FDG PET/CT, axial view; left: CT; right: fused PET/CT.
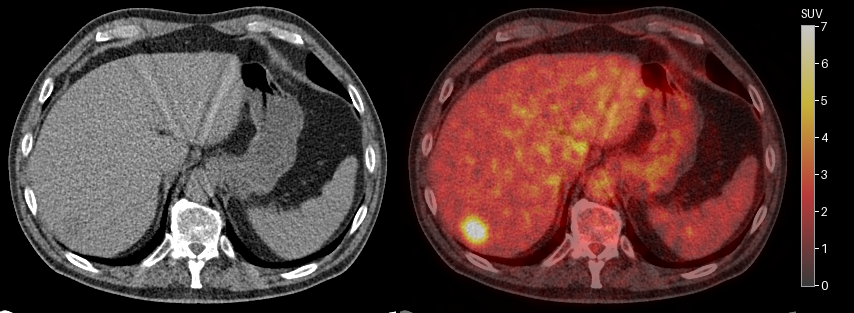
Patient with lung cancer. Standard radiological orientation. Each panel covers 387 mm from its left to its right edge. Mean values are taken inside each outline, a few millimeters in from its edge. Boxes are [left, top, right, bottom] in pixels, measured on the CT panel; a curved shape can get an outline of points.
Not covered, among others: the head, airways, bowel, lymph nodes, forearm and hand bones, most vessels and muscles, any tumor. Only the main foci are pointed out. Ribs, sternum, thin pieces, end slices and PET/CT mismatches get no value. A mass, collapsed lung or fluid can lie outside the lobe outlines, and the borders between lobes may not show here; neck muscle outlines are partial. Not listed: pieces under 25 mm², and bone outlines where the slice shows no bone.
Level of the lung bases and upper abdomen.
Structures:
Liver: [30, 53, 243, 256]; SUVmean 2.6
Left lower lobe: outline 227,225 249,253 269,263 291,262 311,256 345,233 334,249 325,255 293,266 270,267 250,262 234,246
Right lower lobe: outline 166,206 162,236 143,258 129,264 98,261 97,259 123,260 139,253 160,229
Left upper lobe: outline 311,54 337,80 348,98 309,78 306,65 307,57
Spleen: [246, 156, 356, 258]; SUVmean 2.0
Stomach: [210, 62, 303, 196]; SUVmean 2.4; in or next to it: peak SUV 4.4 in this picture
Aorta: [183, 170, 216, 201]; SUVmean 3.2
Inferior vena cava: [160, 159, 169, 170]
Left deep back muscles: [201, 265, 263, 289]; SUVmean 0.8
Right deep back muscles: [132, 263, 189, 284]; SUVmean 0.8
Vertebrae (parts of two levels): [170, 201, 221, 258] and [188, 261, 203, 287]; SUVmean 2.1
Right ribs: [40, 80, 52, 102] and [23, 134, 31, 155] and [26, 190, 36, 215] and outline 168,234 173,241 172,247 155,262 148,265 143,264 161,246 and [67, 254, 99, 272]
Left ribs: [349, 86, 363, 112] and [366, 148, 374, 172] and [351, 206, 365, 233] and [220, 237, 232, 254] and [281, 265, 316, 278]
There is also increased uptake at [61, 216, 87, 243] (peak above SUV 7, the top of the scale).